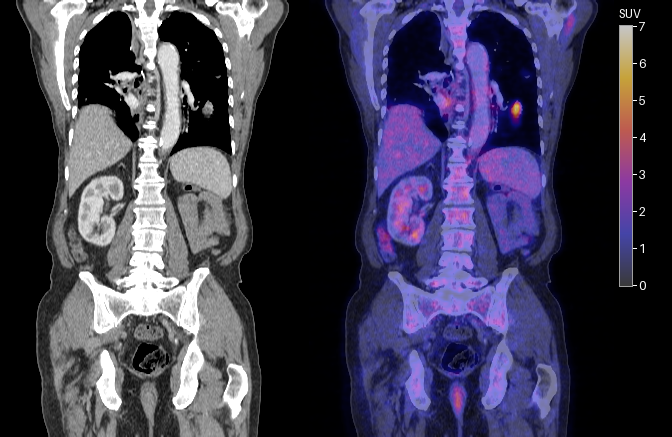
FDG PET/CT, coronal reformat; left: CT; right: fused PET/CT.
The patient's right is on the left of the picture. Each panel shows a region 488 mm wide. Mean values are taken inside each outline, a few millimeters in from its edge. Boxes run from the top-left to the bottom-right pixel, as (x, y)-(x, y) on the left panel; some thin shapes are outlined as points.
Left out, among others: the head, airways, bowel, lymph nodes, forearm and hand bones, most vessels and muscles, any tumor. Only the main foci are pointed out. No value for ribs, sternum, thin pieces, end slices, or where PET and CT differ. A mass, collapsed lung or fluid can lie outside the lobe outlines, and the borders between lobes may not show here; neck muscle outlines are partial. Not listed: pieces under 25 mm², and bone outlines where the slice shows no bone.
The plane lies in the back part of the trunk.
Right adrenal gland at (119, 163)-(124, 168). The right kidney is at (78, 176)-(122, 245), SUVmean about 2.3. Liver (68, 105)-(130, 194): SUVmean about 2.1. Left lower lobe, (170, 88)-(231, 155), SUVmean about 0.5. Right lower lobe, (77, 75)-(137, 140), SUVmean about 0.7. The left upper lobe is at (159, 11)-(226, 93), SUVmean about 0.4. Right upper lobe, (79, 11)-(140, 76), SUVmean about 0.4. The spleen is at (169, 148)-(231, 198), SUVmean about 2.1. Aorta (157, 45)-(179, 151): SUVmean about 1.7. Pulmonary artery: (185, 84)-(191, 95). Right gluteus maximus, (66, 386)-(83, 436) and (51, 323)-(67, 374), SUVmean about 0.7. Left gluteus medius, (199, 278)-(240, 361), SUVmean about 0.8. Right gluteus medius, (58, 281)-(91, 344), SUVmean about 0.8. Left gluteus minimus at (206, 347)-(214, 352). Left psoas, (166, 197)-(186, 271), SUVmean about 0.9. The right psoas is at (108, 206)-(132, 277), SUVmean about 0.9. The left hip bone is at (172, 341)-(202, 408), SUVmean about 1.6. Left ilium (180, 266)-(208, 333): SUVmean about 1.8. The right ilium is at outline (80, 272) (89, 272) (98, 285) (104, 285) (102, 303) (110, 315) (113, 325) (102, 333) (98, 333) (94, 327) (95, 304) (93, 294) (89, 285) (80, 277), SUVmean about 1.6. Right hip bone, (96, 351)-(120, 410), SUVmean about 1.7. Sacrum (103, 285)-(185, 325): SUVmean about 1.6. Left clavicle at (205, 0)-(218, 5). The right clavicle is at (86, 0)-(91, 1). Left femur (223, 364)-(247, 417): SUVmean about 0.7. The left humerus is at (241, 0)-(266, 18), SUVmean about 0.6. The right humerus is at (44, 0)-(53, 5). The left scapula is at (216, 0)-(253, 38), SUVmean about 1.2. Right scapula outline (59, 0) (85, 0) (83, 10) (76, 12) (68, 19) (63, 36) (63, 83) (64, 91) (69, 101) (69, 108) (64, 106) (56, 74) (55, 45) (58, 37) (58, 28) (56, 19) (51, 14) (51, 9): SUVmean about 1.1. The vertebrae (parts of 15 levels) are at (134, 0)-(144, 5) and (154, 0)-(163, 7) and (166, 0)-(174, 3) and (136, 6)-(162, 22) and (139, 24)-(157, 37) and (142, 38)-(156, 52) and (144, 51)-(155, 65) and (148, 66)-(153, 68) and (147, 109)-(153, 112) and (148, 122)-(153, 123) and (143, 126)-(153, 130) and (139, 137)-(155, 142) and (138, 144)-(156, 160) and (136, 165)-(162, 181) and (134, 184)-(163, 203) and (131, 208)-(165, 228) and (133, 229)-(163, 250) and (130, 251)-(163, 275) and (116, 274)-(177, 292), SUVmean about 2.2. Right ribs: (122, 6)-(133, 10) and (108, 9)-(112, 12) and (93, 13)-(104, 22) and (134, 19)-(136, 23) and (80, 30)-(85, 38) and (74, 47)-(78, 55) and (73, 58)-(78, 70) and (72, 75)-(76, 83) and (72, 88)-(76, 98) and (72, 107)-(75, 117) and (68, 129)-(71, 143) and (65, 167)-(67, 179). The left ribs are at (166, 6)-(177, 10) and (193, 13)-(208, 23) and (158, 21)-(160, 25) and (215, 28)-(221, 37) and (222, 43)-(226, 52) and (225, 58)-(229, 68) and (227, 77)-(231, 87) and (229, 96)-(232, 106) and (229, 116)-(232, 127) and (232, 141)-(233, 155) and (233, 174)-(235, 187).
Increased uptake in or close to the right kidney lies at (104, 234)-(107, 235); peak SUV 4.2 in this picture.
Focal uptake in the chest, left of the midline, next to the left lower lobe, at (202, 101)-(210, 117): peak SUV 6.1 in this picture. Focal uptake at the level of the lower neck or upper chest, 18 cm left of the midline, at (259, 19)-(262, 25): peak SUV 3.2 in this picture.